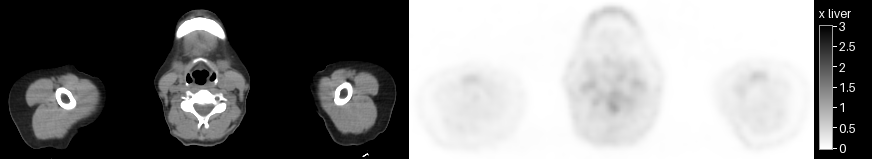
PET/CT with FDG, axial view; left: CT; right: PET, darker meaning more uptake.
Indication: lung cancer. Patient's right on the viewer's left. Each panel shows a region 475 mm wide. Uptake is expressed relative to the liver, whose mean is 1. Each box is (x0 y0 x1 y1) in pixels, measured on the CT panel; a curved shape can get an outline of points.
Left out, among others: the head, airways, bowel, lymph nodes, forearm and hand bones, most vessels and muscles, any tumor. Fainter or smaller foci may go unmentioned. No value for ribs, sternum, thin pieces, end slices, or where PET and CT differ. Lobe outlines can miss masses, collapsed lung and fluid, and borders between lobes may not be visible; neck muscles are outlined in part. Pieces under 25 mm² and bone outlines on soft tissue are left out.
Level of the middle cervical spine.
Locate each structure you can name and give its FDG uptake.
The left humerus is at (335 82 352 104), mean uptake 0.2 times the liver's. Right humerus, (56 88 74 108), mean uptake 0.3 times the liver's. Cervical vertebra (181 90 225 127): mean uptake 0.8 times the liver's.